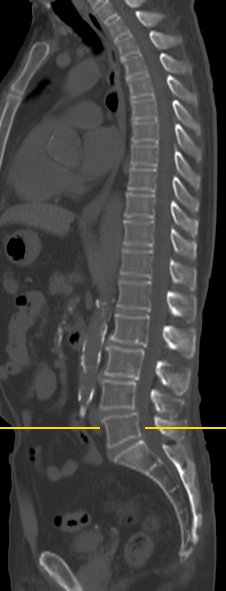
Sagittal CT along the spine; the yellow line, broken over the vertebra, marks the level of the next picture.
Level: L5.
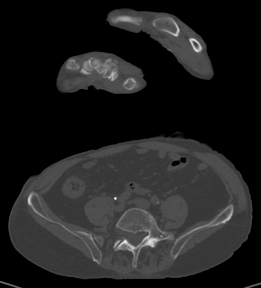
CT, axial slice, bone window.
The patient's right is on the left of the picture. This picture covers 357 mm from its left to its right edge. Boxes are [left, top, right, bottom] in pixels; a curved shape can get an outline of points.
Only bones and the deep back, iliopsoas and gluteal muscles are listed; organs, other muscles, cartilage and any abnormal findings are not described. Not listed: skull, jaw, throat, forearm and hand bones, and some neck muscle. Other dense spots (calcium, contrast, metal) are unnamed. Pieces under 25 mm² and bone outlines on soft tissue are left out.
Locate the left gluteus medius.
Outline 217,226 220,226 220,228 214,234 183,252 184,246 194,235.
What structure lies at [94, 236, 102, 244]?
Sacrum.
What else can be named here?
Right ilium: outline 32,191 36,192 40,204 50,217 72,230 91,234 92,240 101,253 99,264 94,261 89,248 77,235 41,217 28,205 28,195
Right iliacus: [64, 223, 82, 229]
Left deep back muscles: [140, 251, 170, 272]
L5 vertebra: outline 131,208 147,211 161,231 171,233 173,236 172,239 153,241 153,246 143,245 138,252 135,267 132,266 134,254 131,251 115,250 124,240 136,246 149,233 144,230 134,232 116,227 120,217
Right deep back muscles: [103, 248, 130, 272]
Right gluteus medius: outline 33,214 77,237 89,254 85,255 76,246 52,233 38,223
Left ilium: outline 229,205 232,205 232,213 228,220 194,234 173,258 171,250 180,236 197,226 212,221
Left psoas: [161, 197, 185, 225]
Right psoas: [86, 197, 113, 224]